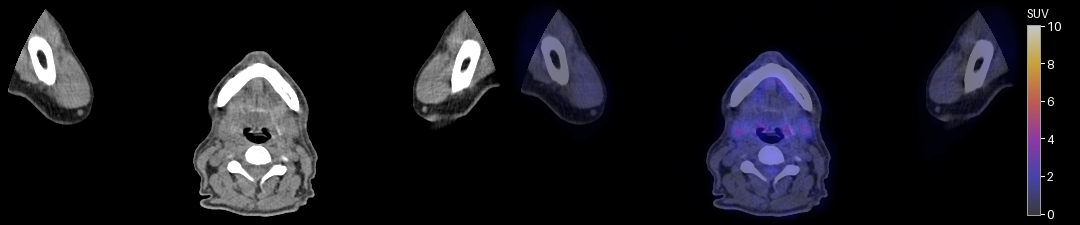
PET/CT with FDG, axial view; CT on the left, PET fused with CT on the right.
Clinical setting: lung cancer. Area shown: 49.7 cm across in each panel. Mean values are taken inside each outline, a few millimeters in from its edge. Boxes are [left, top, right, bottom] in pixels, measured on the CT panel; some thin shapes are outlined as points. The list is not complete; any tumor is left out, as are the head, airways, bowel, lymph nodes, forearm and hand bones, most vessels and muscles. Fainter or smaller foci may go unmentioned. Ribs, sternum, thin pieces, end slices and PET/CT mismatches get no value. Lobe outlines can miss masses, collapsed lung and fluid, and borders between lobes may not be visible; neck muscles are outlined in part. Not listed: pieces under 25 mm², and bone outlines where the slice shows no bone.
Level of the middle cervical spine.
The left humerus is at [451, 40, 479, 92], SUVmean 0.5. Right humerus [29, 36, 55, 85]: SUVmean 0.5. Cervical vertebrae (parts of two levels) [245, 147, 270, 164] and [228, 162, 238, 166] and [228, 165, 255, 181] and [260, 165, 286, 184]: SUVmean 1.9.
Focal uptake at the level of the middle of the neck, right of the midline, in front of the spine, at [221, 128, 228, 135]: peak SUV 3.0 in this picture. There is a focus of increased uptake at the level of the middle of the neck, near the midline, in front of the spine (peak SUV 2.9 in this picture), at [244, 120, 256, 130]. Focal uptake at the level of the middle of the neck, left of the midline, in front of the spine, at [269, 125, 277, 135]: peak SUV 2.9 in this picture.